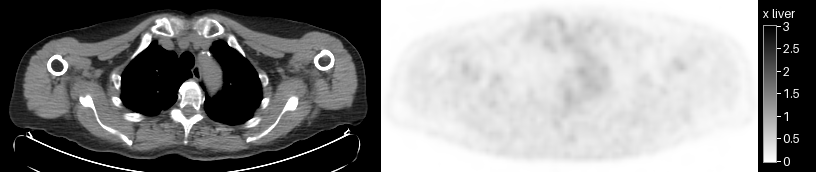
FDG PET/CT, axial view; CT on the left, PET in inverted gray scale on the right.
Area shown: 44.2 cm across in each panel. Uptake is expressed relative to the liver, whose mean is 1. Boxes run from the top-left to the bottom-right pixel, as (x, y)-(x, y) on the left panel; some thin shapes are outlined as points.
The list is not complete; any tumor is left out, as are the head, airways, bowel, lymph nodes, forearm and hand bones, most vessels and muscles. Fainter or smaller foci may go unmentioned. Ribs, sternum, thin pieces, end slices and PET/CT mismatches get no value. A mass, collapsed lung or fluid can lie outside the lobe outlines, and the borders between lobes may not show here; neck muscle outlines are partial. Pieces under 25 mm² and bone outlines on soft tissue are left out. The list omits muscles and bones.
The slice passes through the chest.
[{"structure": "left lower lobe", "location": "(205, 109)-(240, 123)"}, {"structure": "left upper lobe", "location": "(205, 41)-(261, 120)", "uptake": "mean uptake 0.3 times the liver's"}, {"structure": "right upper lobe", "location": "(121, 42)-(192, 114)", "uptake": "mean uptake 0.3 times the liver's"}, {"structure": "aorta", "location": "(203, 61)-(220, 88)"}]